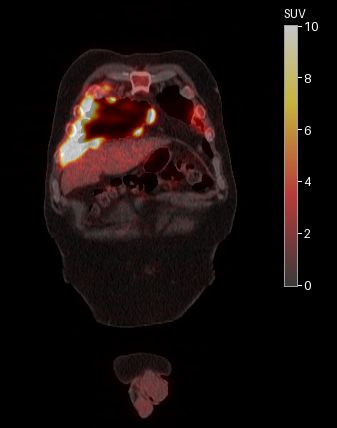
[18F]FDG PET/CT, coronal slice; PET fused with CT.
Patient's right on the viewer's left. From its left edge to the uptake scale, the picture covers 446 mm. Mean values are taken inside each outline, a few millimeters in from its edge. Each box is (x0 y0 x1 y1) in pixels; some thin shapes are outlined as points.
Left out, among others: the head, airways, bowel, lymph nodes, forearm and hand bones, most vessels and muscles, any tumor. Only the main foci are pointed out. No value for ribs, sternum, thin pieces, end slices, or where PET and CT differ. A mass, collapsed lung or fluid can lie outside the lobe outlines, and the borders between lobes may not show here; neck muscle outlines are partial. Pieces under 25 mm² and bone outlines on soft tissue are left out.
The plane lies in the front part of the trunk.
| Structure | Location | Uptake |
|---|---|---|
| liver | (60 139 168 194) | SUVmean 2.0 |
| left upper lobe | (158 86 192 123) and (203 141 211 155) | SUVmean 0.5, well below the liver |
| stomach | (143 146 172 172) | SUVmean 0.8, below the liver |
| sternum | (129 71 150 93) | - |
| right ribs | (73 105 82 115) and (65 124 74 134) and (54 152 61 160) | - |
| left ribs | (195 107 204 115) and (207 131 213 140) | - |
Increased uptake in the chest, right of the midline, next to the liver covers (59 84 111 166) (peak above SUV 10, the top of the scale). Focal uptake in the chest, left of the midline, at (143 107 156 125): peak above SUV 10, the top of the scale. There is a focus of increased uptake in the chest, near the midline (peak above SUV 10, the top of the scale), at (129 126 143 136). A focus of increased uptake lies in the right lung field, at (104 96 116 104); peak above SUV 10, the top of the scale. There is a focus of increased uptake in the chest, left of the midline, next to the left upper lobe and a left rib (peak SUV 4.1 in this picture), at (190 107 205 132).